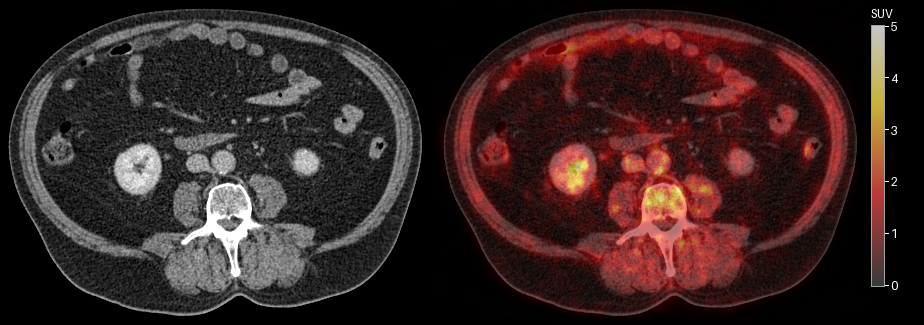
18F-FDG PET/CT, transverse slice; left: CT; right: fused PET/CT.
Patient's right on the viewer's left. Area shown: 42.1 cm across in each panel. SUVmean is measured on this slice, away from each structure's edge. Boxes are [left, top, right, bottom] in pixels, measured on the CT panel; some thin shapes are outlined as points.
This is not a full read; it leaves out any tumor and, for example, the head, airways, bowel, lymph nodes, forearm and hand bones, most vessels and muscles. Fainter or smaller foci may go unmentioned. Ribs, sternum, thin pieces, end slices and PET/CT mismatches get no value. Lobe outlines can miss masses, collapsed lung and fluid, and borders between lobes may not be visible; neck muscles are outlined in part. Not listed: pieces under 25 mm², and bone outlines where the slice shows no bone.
The slice passes through the abdomen.
| Structure | Location | Uptake |
|---|---|---|
| left kidney | [292, 148, 319, 173] | - |
| right kidney | [114, 143, 160, 193] | mean SUV 2.1 |
| aorta | [211, 150, 234, 173] | mean SUV 1.9 |
| IVC | [186, 154, 208, 172] | mean SUV 2.2 |
| left paraspinal muscles | [241, 234, 299, 286] | mean SUV 1.4 |
| right paraspinal muscles | [168, 242, 227, 290] | mean SUV 1.4 |
| left psoas muscle | [251, 176, 284, 218] | mean SUV 1.9 |
| right psoas muscle | [175, 183, 199, 224] | mean SUV 1.4 |
| vertebra | outline 223,183 244,188 251,207 248,218 259,225 248,227 245,235 237,240 237,275 232,273 225,243 213,232 183,242 189,234 205,226 209,193 | mean SUV 2.6 |
On PET there is increased uptake at [140, 164, 150, 170], in or next to the right kidney (SUV up to 4.7 here).